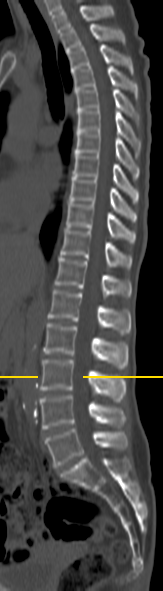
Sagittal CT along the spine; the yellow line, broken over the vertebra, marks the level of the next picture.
The slice is at L3.
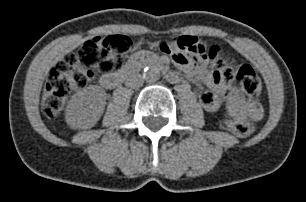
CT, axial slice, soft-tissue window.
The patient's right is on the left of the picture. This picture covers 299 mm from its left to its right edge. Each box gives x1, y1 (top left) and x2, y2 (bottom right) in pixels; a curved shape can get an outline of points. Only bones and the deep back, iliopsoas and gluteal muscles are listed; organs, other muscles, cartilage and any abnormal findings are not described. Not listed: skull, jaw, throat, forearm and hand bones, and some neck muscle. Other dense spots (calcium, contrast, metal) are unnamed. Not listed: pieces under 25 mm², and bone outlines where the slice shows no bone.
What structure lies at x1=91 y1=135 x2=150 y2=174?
Right deep back muscles.
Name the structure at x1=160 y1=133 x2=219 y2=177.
Left deep back muscles.
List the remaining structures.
Right psoas: x1=105 y1=87 x2=130 y2=123
Left psoas: x1=177 y1=84 x2=204 y2=124
L3 vertebra: outline 151,85 170,90 174,101 174,123 187,127 174,128 170,134 159,136 156,165 152,163 151,138 140,134 136,126 123,126 134,120 138,95